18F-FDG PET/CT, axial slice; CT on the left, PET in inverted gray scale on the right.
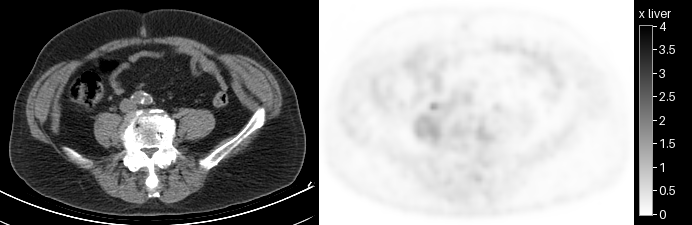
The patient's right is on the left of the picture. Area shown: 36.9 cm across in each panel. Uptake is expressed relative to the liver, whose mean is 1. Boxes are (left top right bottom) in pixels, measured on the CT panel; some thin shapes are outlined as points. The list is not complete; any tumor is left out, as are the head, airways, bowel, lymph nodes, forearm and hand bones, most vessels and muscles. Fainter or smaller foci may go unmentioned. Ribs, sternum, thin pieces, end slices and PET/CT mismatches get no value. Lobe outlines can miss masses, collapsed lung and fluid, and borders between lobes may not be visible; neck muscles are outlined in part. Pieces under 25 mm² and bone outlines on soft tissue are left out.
Level of the iliac crests.
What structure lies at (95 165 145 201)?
Right deep back muscles, mean uptake 0.4 times the liver's.
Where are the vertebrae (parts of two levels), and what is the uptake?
At (122 114 178 185) and (130 157 145 170) and (157 159 164 167) and (146 177 151 185); mean uptake 0.5 times the liver's.
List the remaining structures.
Right psoas: (96 113 119 146); mean uptake 1.0 times the liver's
Left common iliac artery: (143 94 151 104)
Left deep back muscles: (159 160 203 201); mean uptake 0.3 times the liver's
Left ilium: outline 259,109 264,110 264,120 259,127 213,166 205,168 201,165 201,161 234,139; mean uptake 0.3 times the liver's
Right ilium: (67 149 84 161)
Left gluteus medius: (241 138 254 151)
Right common iliac artery: (131 92 143 103)
Left psoas: (178 109 212 139); mean uptake 0.3 times the liver's